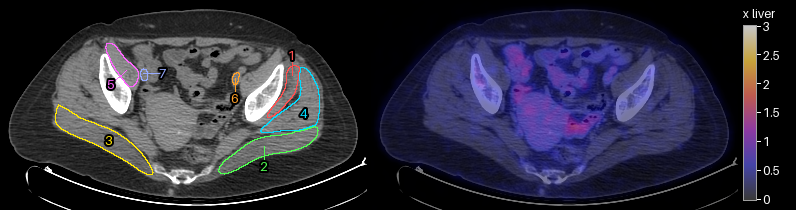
[18F]FDG PET/CT, axial view; left: CT; right: fused PET/CT.
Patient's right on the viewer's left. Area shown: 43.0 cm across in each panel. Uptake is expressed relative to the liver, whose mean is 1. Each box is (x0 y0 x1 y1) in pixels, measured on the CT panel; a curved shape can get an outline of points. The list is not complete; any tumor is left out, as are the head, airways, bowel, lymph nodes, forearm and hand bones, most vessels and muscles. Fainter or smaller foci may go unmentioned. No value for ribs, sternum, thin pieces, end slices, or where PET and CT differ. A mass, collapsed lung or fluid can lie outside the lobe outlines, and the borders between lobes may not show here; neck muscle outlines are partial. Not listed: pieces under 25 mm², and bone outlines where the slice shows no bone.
Pelvis.
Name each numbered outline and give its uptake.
1: left gluteus minimus, mean uptake 0.3 times the liver's
2: left gluteus maximus, mean uptake 0.3 times the liver's
3: right gluteus maximus, mean uptake 0.3 times the liver's
4: left gluteus medius, mean uptake 0.3 times the liver's
5: right iliopsoas, mean uptake 0.4 times the liver's
6: left external iliac vein
7: right external iliac vein
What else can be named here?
Left external iliac artery: (238 67 245 73)
Right external iliac artery: (137 62 142 68)
Right gluteus medius: (56 51 92 115); mean uptake 0.3 times the liver's
Right gluteus minimus: (82 48 109 108); mean uptake 0.4 times the liver's
Left iliopsoas: (238 53 280 93); mean uptake 0.3 times the liver's
Left ilium: (245 65 283 121); mean uptake 0.5 times the liver's
Right ilium: (99 54 130 113); mean uptake 0.6 times the liver's
Sacrum: outline 154,165 160,166 167,173 172,170 186,170 195,175 207,167 211,166 211,169 208,173 199,175 187,183 184,182 186,179 183,176 179,176 178,182 175,183 163,173 156,172